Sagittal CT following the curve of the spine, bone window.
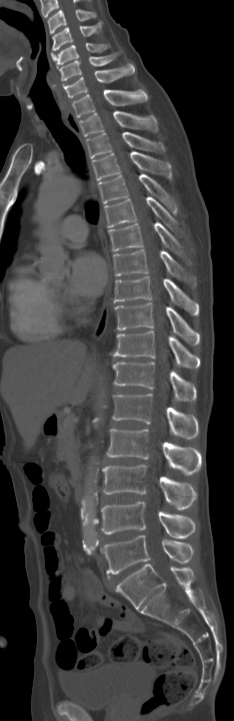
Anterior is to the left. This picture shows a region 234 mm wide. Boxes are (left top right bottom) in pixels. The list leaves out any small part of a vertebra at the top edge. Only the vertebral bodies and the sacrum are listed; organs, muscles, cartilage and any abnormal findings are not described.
Vertebral levels from the top down:
C2: (39 0 58 17) (only partly shown)
C3: (49 12 64 28)
C4: (53 30 70 46)
C5: (57 47 76 62)
C6: (61 63 79 78)
C7: (66 80 85 95)
T1: (73 97 93 115)
T2: (82 116 101 134)
T3: (88 135 110 155)
T4: (94 156 119 177)
T5: (99 177 127 200)
T6: (105 201 135 225)
T7: (110 225 141 249)
T8: (114 251 146 274)
T9: (114 278 151 300)
T10: (116 304 152 329)
T11: (117 332 154 356)
T12: (115 363 154 387)
L1: (114 394 151 420)
L2: (108 430 146 457)
L3: (104 466 145 494)
L4: (102 502 143 533)
L5: (103 536 148 573)
Sacrum and coccyx: (116 562 221 705)